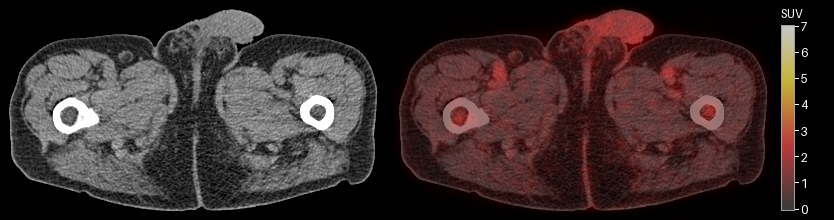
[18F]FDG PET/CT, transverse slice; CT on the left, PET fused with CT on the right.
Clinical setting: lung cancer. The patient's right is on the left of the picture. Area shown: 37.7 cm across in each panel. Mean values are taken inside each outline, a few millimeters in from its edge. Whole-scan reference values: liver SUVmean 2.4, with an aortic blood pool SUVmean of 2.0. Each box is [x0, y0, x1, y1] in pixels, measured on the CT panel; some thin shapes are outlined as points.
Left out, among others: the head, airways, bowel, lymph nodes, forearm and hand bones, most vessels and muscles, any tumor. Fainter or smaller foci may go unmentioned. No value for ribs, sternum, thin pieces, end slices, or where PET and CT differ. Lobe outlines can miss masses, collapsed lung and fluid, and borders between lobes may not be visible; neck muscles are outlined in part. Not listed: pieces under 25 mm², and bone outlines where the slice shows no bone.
Upper thighs.
[{"structure": "left gluteus maximus", "location": "[252, 143, 342, 188]", "uptake": "SUVmean 0.7"}, {"structure": "right gluteus maximus", "location": "[52, 148, 154, 192]", "uptake": "SUVmean 0.8"}, {"structure": "left femur", "location": "[300, 95, 333, 129]", "uptake": "SUVmean 1.2"}, {"structure": "right femur", "location": "[53, 97, 98, 133]", "uptake": "SUVmean 1.2"}]